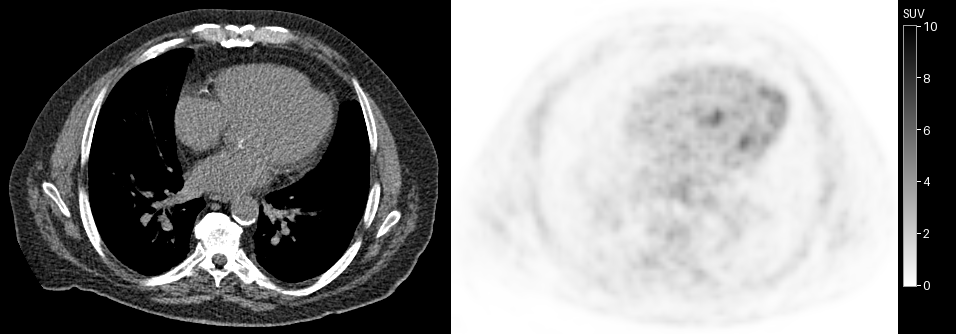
[18F]FDG PET/CT, axial view; left: CT; right: PET, darker meaning more uptake.
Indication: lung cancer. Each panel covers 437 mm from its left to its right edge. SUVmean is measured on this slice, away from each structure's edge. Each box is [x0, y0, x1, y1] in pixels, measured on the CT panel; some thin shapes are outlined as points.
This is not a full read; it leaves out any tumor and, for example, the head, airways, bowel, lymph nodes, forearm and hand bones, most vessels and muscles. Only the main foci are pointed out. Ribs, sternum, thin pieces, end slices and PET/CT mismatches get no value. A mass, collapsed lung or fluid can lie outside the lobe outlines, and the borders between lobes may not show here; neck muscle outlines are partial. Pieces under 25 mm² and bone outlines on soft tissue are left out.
Chest.
Left lower lobe, [253, 157, 368, 282], SUVmean about 0.7. Right lower lobe [89, 140, 203, 274]: SUVmean about 0.6. Right middle lobe [93, 49, 192, 170]: SUVmean about 0.5. Left upper lobe [316, 100, 369, 168]: SUVmean about 0.5. The myocardium is at outline 298,89 315,89 328,96 334,105 334,122 328,136 308,159 288,170 281,170 276,165 303,148 321,128 324,106 315,99 307,99 293,105 272,122 246,119 287,92, SUVmean about 3.0. Left atrium [193, 145, 272, 193]: SUVmean about 2.0. The right atrium is at [173, 86, 229, 150], SUVmean about 1.8. Left ventricle [241, 100, 323, 164]: SUVmean about 2.6. Right ventricle [215, 63, 312, 121]: SUVmean about 2.1. The aorta is at [230, 196, 258, 224], SUVmean about 1.7. The left deep back muscles are at [222, 276, 263, 299], SUVmean about 0.9. Right deep back muscles, [172, 274, 212, 295], SUVmean about 1.0. The left scapula is at [377, 212, 399, 236]. Right scapula: [43, 183, 68, 215]. Sternum at [223, 28, 252, 46]. Vertebrae (parts of two levels): outline 216,217 225,217 238,229 234,261 251,276 251,281 244,281 232,268 224,267 229,261 225,253 215,252 209,257 212,267 201,265 212,247 204,238 204,225 and [209, 269, 228, 284]. Right ribs at [142, 50, 149, 58] and outline 101,92 103,96 92,129 88,159 81,165 85,126 and outline 81,192 88,202 103,256 96,250 85,230 81,215 and outline 199,244 203,257 185,275 152,284 153,279 163,276 188,259. Left ribs: outline 355,83 365,96 371,112 375,131 375,150 370,147 363,106 359,101 and [364, 185, 378, 227] and outline 356,243 357,250 342,272 306,295 292,295 259,284 236,258 241,250 252,265 281,291 295,291 314,285.